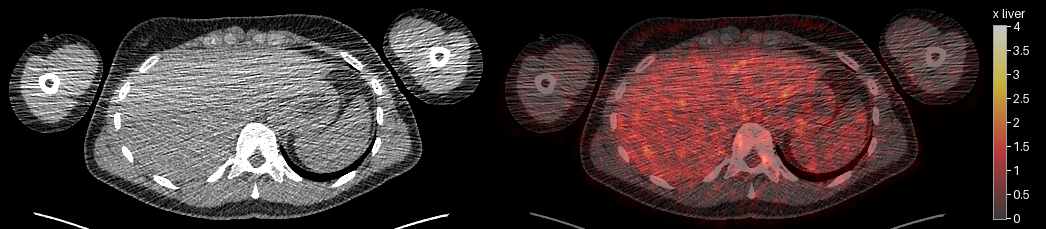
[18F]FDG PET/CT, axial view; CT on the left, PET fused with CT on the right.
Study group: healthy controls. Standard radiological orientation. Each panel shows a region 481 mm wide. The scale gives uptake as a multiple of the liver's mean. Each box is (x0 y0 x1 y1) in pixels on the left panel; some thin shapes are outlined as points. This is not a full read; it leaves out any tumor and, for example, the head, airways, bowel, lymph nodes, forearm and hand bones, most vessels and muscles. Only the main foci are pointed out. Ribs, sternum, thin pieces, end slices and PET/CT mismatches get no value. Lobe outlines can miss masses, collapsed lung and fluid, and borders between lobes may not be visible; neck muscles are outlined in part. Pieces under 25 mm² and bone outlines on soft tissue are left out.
Level of the lung bases and upper abdomen.
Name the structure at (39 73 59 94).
Right humerus, mean uptake 0.3 times the liver's.
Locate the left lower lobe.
Outline 374,136 372,149 355,169 327,181 314,181 298,175 281,150 281,144 290,160 299,167 314,173 327,173 352,164 365,152.
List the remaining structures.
Stomach: (282 82 338 135); mean uptake 0.7 times the liver's; within 1 cm of its outline or inside it: peak uptake 2.1 times the liver's mean
Aorta: (268 111 289 130); mean uptake 1.0 times the liver's
Vertebrae (parts of two levels): (229 123 282 181) and (252 186 257 198); mean uptake 0.9 times the liver's
Right deep back muscles: (194 177 251 202); mean uptake 0.3 times the liver's
Left ribs: (341 52 360 68) and (372 79 380 93) and (377 108 382 124) and (372 139 380 155) and (278 157 301 181) and (334 171 354 185)
Left deep back muscles: (260 179 319 202); mean uptake 0.2 times the liver's
Left humerus: (429 46 450 67); mean uptake 0.3 times the liver's
Liver: (122 50 327 178); here 1.0 times the whole liver's mean
Right ribs: (140 56 157 70) and (120 83 129 98) and (115 112 119 128) and (123 146 131 161) and (207 157 233 181) and (153 176 176 188)
Spleen: (294 99 369 170); mean uptake 0.7 times the liver's